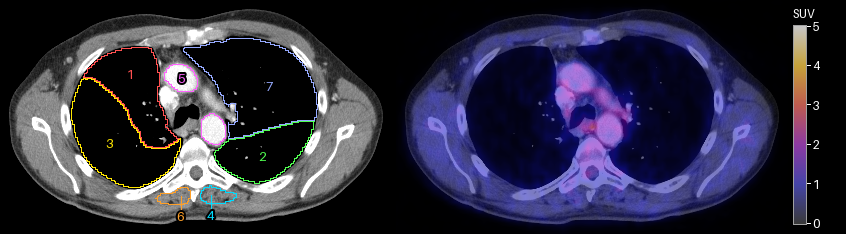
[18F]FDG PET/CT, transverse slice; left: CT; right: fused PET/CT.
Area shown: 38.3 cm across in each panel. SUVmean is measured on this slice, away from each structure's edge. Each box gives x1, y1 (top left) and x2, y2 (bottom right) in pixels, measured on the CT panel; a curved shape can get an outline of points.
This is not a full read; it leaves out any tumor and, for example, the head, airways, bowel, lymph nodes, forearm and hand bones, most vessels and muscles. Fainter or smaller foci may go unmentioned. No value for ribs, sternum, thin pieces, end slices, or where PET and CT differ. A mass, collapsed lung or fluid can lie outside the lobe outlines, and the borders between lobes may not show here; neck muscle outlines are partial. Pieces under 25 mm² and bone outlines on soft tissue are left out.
Chest.
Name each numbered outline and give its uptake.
1: right upper lobe, SUVmean 0.4
2: left lower lobe, SUVmean 0.4
3: right lower lobe, SUVmean 0.3
4: left deep back muscles, SUVmean 0.9
5: aorta, SUVmean 1.6
6: right deep back muscles, SUVmean 1.0
7: left upper lobe, SUVmean 0.3
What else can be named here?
Pulmonary artery: x1=203 y1=92 x2=213 y2=103
Left scapula: outline 346,125 353,126 351,134 338,143 325,169 301,195 307,181 323,167 331,156 336,146 338,129
Right scapula: outline 34,117 42,119 48,125 53,151 61,165 75,180 77,191 70,177 55,159 47,135 33,127
Sternum: x1=184 y1=29 x2=208 y2=44
Vertebrae (parts of two levels): x1=180 y1=138 x2=208 y2=155 and outline 192,161 205,161 208,171 230,186 224,189 214,183 202,186 183,183 171,191 164,191 163,187 184,171 184,162 and x1=191 y1=190 x2=199 y2=200
Right ribs: x1=78 y1=48 x2=102 y2=74 and x1=61 y1=105 x2=70 y2=135 and x1=77 y1=155 x2=91 y2=175 and outline 178,159 181,163 180,171 163,186 142,197 118,197 117,195 126,190 137,190 159,180 174,167
Left ribs: x1=292 y1=47 x2=311 y2=67 and x1=318 y1=92 x2=325 y2=112 and x1=305 y1=132 x2=319 y2=154 and x1=209 y1=157 x2=240 y2=182 and x1=251 y1=176 x2=291 y2=192